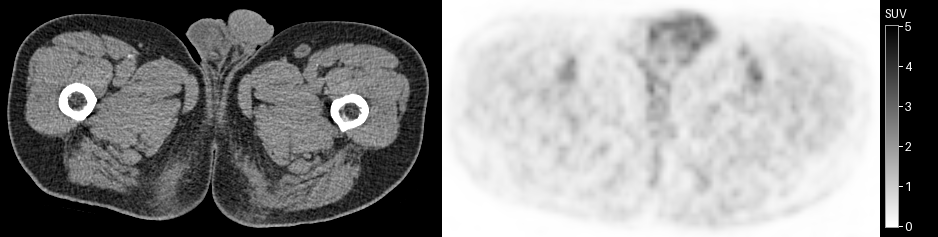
PET/CT with FDG, axial view; CT on the left, PET in inverted gray scale on the right.
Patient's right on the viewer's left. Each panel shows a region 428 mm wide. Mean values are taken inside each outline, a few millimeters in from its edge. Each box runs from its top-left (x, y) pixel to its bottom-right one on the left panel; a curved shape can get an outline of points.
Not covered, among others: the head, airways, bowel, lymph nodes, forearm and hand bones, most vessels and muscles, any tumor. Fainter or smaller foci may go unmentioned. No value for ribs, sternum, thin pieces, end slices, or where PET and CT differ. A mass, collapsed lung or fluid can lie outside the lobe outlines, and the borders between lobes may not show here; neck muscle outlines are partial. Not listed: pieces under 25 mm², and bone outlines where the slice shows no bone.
Upper thighs.
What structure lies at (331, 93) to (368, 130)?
Left femur, mean SUV 0.9.
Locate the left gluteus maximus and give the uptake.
At (285, 152) to (353, 204); mean SUV 0.6.
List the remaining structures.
Right gluteus maximus: (68, 143) to (133, 185); mean SUV 0.5
Right femur: (59, 83) to (95, 120); mean SUV 0.8